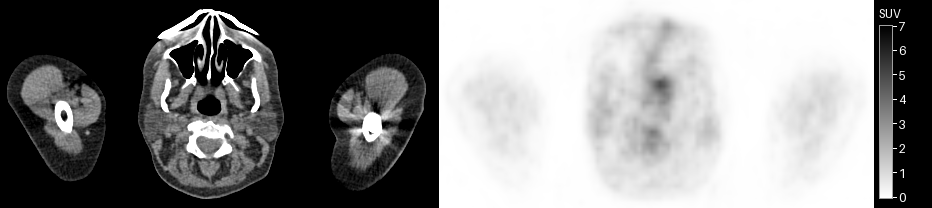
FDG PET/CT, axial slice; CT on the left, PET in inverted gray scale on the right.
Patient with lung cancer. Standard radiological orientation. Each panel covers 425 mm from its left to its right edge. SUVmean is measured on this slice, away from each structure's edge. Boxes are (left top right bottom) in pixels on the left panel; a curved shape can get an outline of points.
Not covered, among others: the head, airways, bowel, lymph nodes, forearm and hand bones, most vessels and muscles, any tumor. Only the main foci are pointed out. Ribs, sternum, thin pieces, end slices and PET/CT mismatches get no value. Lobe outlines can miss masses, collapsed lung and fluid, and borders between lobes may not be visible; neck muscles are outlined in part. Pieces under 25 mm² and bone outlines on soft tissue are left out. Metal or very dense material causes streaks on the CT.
Level of the upper cervical spine.
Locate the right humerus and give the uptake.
At (55 100 72 133); SUVmean about 0.7.
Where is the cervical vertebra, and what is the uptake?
At (187 121 232 157) and (215 144 229 157); SUVmean about 2.6.
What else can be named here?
Left humerus: (363 112 381 141); SUVmean about 0.7
There is a focus of increased uptake at the level of the upper neck, left of the midline, in front of the spine (peak SUV 4.8 in this picture), at (212 77 230 102).